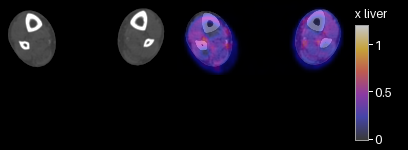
18F-FDG PET/CT, transverse slice (bone window); CT on the left, PET fused with CT on the right.
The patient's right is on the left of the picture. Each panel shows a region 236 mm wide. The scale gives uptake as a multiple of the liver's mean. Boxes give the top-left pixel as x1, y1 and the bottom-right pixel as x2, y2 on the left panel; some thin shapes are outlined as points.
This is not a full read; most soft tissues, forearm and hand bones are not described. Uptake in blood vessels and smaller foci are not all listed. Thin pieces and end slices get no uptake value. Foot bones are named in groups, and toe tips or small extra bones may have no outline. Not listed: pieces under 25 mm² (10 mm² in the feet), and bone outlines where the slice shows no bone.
Lower legs.
[{"structure": "left fibula", "location": "x1=143 y1=38 x2=153 y2=47"}, {"structure": "right fibula", "location": "x1=19 y1=40 x2=29 y2=49"}, {"structure": "left tibia", "location": "x1=130 y1=10 x2=147 y2=31", "uptake": "mean uptake 0.1 times the liver's"}, {"structure": "right tibia", "location": "x1=25 y1=13 x2=41 y2=32", "uptake": "mean uptake 0.2 times the liver's"}]